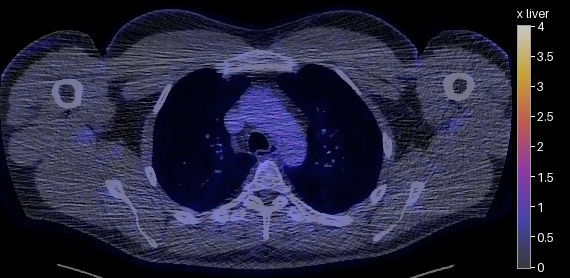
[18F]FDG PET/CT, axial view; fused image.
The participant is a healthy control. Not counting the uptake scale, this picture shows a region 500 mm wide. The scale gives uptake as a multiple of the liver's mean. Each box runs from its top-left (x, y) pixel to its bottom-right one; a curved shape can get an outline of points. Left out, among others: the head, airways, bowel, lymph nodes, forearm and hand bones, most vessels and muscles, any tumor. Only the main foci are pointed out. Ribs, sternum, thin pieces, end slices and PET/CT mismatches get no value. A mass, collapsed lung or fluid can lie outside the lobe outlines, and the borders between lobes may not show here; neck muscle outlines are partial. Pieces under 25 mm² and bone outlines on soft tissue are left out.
Chest.
[{"structure": "left lower lobe", "location": "(287, 172) to (364, 212)", "uptake": "mean uptake 0.2 times the liver's"}, {"structure": "right lower lobe", "location": "(198, 201) to (218, 209)"}, {"structure": "left upper lobe", "location": "(279, 67) to (381, 195)", "uptake": "mean uptake 0.2 times the liver's"}, {"structure": "right upper lobe", "location": "(155, 72) to (254, 208)", "uptake": "mean uptake 0.2 times the liver's"}, {"structure": "aorta", "location": "(242, 92) to (304, 162)", "uptake": "mean uptake 0.8 times the liver's"}, {"structure": "left deep back muscles", "location": "(272, 213) to (308, 241)", "uptake": "mean uptake 0.4 times the liver's"}, {"structure": "right deep back muscles", "location": "(224, 213) to (260, 241)", "uptake": "mean uptake 0.4 times the liver's"}, {"structure": "left humerus", "location": "(443, 72) to (474, 100)", "uptake": "mean uptake 0.2 times the liver's"}, {"structure": "right humerus", "location": "(52, 78) to (82, 108)", "uptake": "mean uptake 0.2 times the liver's"}, {"structure": "left scapula", "location": "outline (414, 181) (421, 182) (423, 189) (417, 199) (406, 207) (399, 219) (400, 212) (408, 198) (410, 186) and (374, 225) to (394, 240)"}, {"structure": "right scapula", "location": "outline (109, 179) (119, 180) (135, 210) (139, 226) (154, 240) (156, 243) (154, 246) (139, 230) (130, 207) (108, 190) (106, 181)", "uptake": "mean uptake 0.4 times the liver's"}, {"structure": "sternum", "location": "(224, 50) to (292, 72)"}, {"structure": "vertebrae (parts of two levels)", "location": "(249, 161) to (285, 192) and (248, 196) to (260, 203) and (272, 196) to (285, 203) and outline (246, 201) (263, 208) (271, 208) (280, 202) (285, 202) (283, 206) (270, 213) (267, 238) (263, 237) (263, 215) (257, 209) (249, 207) and (286, 207) to (302, 220) and (231, 208) to (247, 221)", "uptake": "mean uptake 0.6 times the liver's"}, {"structure": "right ribs", "location": "(155, 84) to (170, 110) and (146, 165) to (154, 184) and outline (245, 187) (248, 190) (246, 195) (242, 201) (230, 209) (227, 220) (206, 221) (207, 216) (232, 202) (244, 191) and (174, 210) to (197, 223)"}, {"structure": "left ribs", "location": "(335, 68) to (359, 92) and (383, 133) to (391, 154) and (372, 184) to (385, 203) and outline (287, 187) (290, 194) (312, 209) (331, 216) (350, 216) (350, 223) (335, 226) (305, 219) (288, 198)"}]